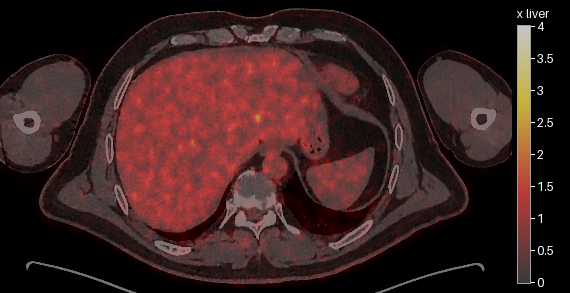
FDG PET/CT, axial view; fused image.
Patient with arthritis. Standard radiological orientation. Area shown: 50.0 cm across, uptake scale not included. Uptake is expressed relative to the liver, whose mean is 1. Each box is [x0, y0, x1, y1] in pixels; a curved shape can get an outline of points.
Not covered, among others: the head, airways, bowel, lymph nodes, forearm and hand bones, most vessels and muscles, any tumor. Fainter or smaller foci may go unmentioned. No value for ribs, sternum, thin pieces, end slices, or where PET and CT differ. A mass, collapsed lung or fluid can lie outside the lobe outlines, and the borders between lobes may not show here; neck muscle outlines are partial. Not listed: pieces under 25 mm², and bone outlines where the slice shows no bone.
Level of the lung bases and upper abdomen.
[{"structure": "liver", "location": "[115, 45, 315, 232]", "uptake": "mean uptake on this slice 1.0 times the whole liver's mean"}, {"structure": "left lower lobe", "location": "outline 295,176 306,199 324,210 350,214 369,209 358,224 343,232 316,233 305,229 288,209 282,192 288,180", "uptake": "mean uptake 0.3 times the liver's"}, {"structure": "right lower lobe", "location": "outline 222,199 225,199 225,206 220,215 194,238 172,239 163,235 163,233 180,234 194,230 213,216"}, {"structure": "spleen", "location": "[305, 147, 377, 210]", "uptake": "mean uptake 0.7 times the liver's"}, {"structure": "stomach", "location": "[296, 87, 331, 161]", "uptake": "mean uptake 0.7 times the liver's"}, {"structure": "right ventricle", "location": "[329, 69, 356, 93]"}, {"structure": "aorta", "location": "[262, 154, 286, 178]", "uptake": "mean uptake 0.8 times the liver's"}, {"structure": "inferior vena cava", "location": "[235, 150, 246, 163]"}, {"structure": "left deep back muscles", "location": "[261, 228, 313, 261]", "uptake": "mean uptake 0.2 times the liver's"}, {"structure": "right deep back muscles", "location": "[201, 229, 253, 261]", "uptake": "mean uptake 0.4 times the liver's"}, {"structure": "left humerus", "location": "[471, 107, 496, 130]", "uptake": "mean uptake 0.2 times the liver's"}, {"structure": "right humerus", "location": "[14, 110, 40, 133]", "uptake": "mean uptake 0.2 times the liver's"}, {"structure": "sternum", "location": "[246, 31, 268, 41]"}, {"structure": "vertebrae (parts of two levels)", "location": "[238, 173, 271, 184] and [262, 208, 274, 221] and [236, 210, 246, 221] and [236, 219, 274, 238]"}, {"structure": "right ribs", "location": "[114, 69, 133, 108] and [106, 134, 113, 162] and [115, 186, 126, 215] and [221, 202, 236, 225] and [155, 241, 190, 255]"}, {"structure": "left ribs", "location": "[383, 75, 394, 105] and [395, 125, 402, 148] and [389, 165, 397, 193] and [275, 203, 300, 234] and outline 369,220 371,220 371,224 367,231 353,241 337,248 329,245 329,243 339,241 347,236 349,232 354,231"}]